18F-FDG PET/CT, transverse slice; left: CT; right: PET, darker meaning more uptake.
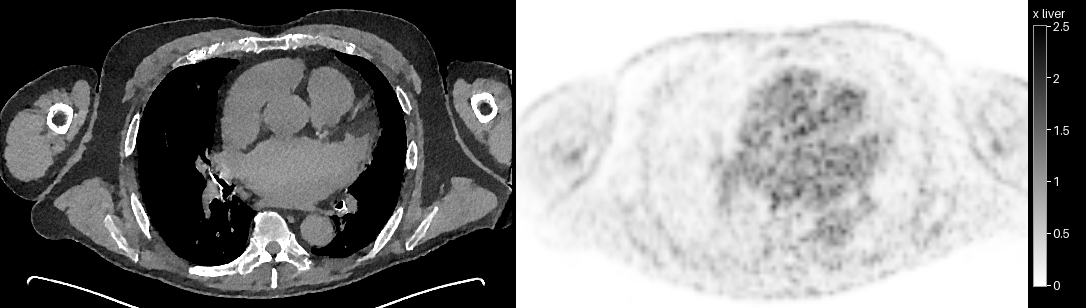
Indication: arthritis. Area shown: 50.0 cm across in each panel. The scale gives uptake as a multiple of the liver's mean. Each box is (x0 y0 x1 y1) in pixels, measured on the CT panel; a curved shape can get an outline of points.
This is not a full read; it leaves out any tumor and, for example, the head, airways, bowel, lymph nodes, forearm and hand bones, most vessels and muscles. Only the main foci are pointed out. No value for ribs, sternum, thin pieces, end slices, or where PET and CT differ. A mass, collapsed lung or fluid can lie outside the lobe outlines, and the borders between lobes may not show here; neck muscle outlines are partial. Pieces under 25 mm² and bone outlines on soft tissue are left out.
The slice passes through the chest.
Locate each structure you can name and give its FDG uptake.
Structures:
Left lower lobe: (312 179 401 258); mean uptake 0.2 times the liver's
Right lower lobe: (143 185 254 266); mean uptake 0.2 times the liver's
Right middle lobe: (136 59 237 187); mean uptake 0.2 times the liver's
Left upper lobe: outline 338,53 366,58 386,76 395,91 403,108 406,128 406,156 401,178 373,178 351,189 375,160 384,128 376,95 378,88 360,69 342,60; mean uptake 0.2 times the liver's
Right upper lobe: (149 58 232 101) and (141 184 154 193); mean uptake 0.1 times the liver's
Myocardium: (355 114 371 133)
Left atrium: (244 140 342 201); mean uptake 1.0 times the liver's
Right atrium: (223 82 273 136); mean uptake 0.8 times the liver's
Aorta: (264 95 307 132) and (301 216 334 246); mean uptake 1.0 times the liver's
Junction of the right ventricular outflow tract and the main pulmonary artery: (306 66 357 121); mean uptake 0.8 times the liver's
Left deep back muscles: (278 265 323 284); mean uptake 0.3 times the liver's
Right deep back muscles: (232 266 270 285); mean uptake 0.2 times the liver's
Left humerus: (471 91 498 121); mean uptake 0.3 times the liver's
Right humerus: (46 102 72 133); mean uptake 0.3 times the liver's
Left scapula: outline 434,208 436,208 436,212 433,214 426,232 408,249 408,240 416,233
Right scapula: outline 106,216 109,216 128,247 137,254 137,258 130,258 115,241 104,221
Sternum: (251 34 291 53)
Vertebrae (parts of two levels): (240 211 308 273) and (272 269 276 287); mean uptake 0.4 times the liver's
Right ribs: (174 59 180 64) and (124 109 139 153) and (131 192 148 236) and outline 252,239 257,249 241,263 237,271 214,276 189,273 189,266 220,266 232,262 249,249
Left ribs: (395 85 410 111) and (406 140 417 167) and outline 400,206 402,206 402,215 390,238 373,256 360,259 374,250 381,231 and (290 239 301 253)